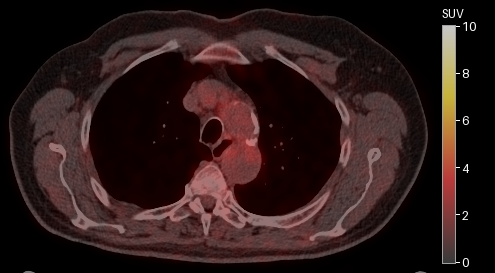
FDG PET/CT, axial slice; fused image.
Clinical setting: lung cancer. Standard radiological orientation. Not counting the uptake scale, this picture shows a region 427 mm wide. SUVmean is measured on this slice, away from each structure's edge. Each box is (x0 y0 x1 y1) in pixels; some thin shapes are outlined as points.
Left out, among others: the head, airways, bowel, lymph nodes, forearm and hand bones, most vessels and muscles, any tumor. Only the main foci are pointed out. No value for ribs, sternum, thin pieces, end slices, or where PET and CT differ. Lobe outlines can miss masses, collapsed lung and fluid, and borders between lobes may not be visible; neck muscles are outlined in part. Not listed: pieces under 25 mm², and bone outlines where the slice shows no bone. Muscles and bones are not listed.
The slice passes through the chest.
Anatomy and uptake:
- Left lower lobe: (251 205 293 214)
- Left upper lobe: (229 61 339 211); SUVmean 0.5
- Right upper lobe: (89 55 211 208); SUVmean 0.4
- Aorta: (222 102 261 183); SUVmean 1.9